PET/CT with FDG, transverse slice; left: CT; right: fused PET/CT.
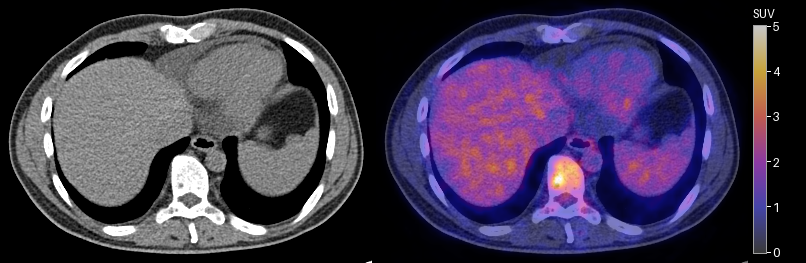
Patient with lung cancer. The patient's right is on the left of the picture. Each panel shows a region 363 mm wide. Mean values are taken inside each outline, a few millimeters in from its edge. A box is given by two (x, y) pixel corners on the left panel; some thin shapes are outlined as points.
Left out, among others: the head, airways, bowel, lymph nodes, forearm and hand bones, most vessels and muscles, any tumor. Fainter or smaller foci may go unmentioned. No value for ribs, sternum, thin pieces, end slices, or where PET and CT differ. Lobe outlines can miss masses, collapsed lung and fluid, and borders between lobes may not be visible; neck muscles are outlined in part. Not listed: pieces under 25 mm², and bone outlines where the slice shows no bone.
Lower chest and upper abdomen.
Anatomy and uptake:
- Liver: (54, 59)-(182, 204); SUVmean 2.2
- Left lower lobe: outline (308, 82) (321, 82) (327, 100) (327, 142) (318, 184) (301, 209) (292, 216) (268, 224) (246, 221) (232, 212) (220, 190) (228, 164) (223, 140) (228, 137) (238, 139) (239, 172) (257, 193) (282, 196) (292, 191) (309, 172) (319, 150) (319, 108) (316, 97) (305, 85); SUVmean 0.7, well below the liver
- Right lower lobe: outline (185, 137) (187, 145) (182, 152) (171, 157) (158, 195) (144, 213) (127, 221) (100, 221) (83, 212) (63, 185) (55, 162) (58, 162) (64, 178) (89, 202) (119, 206) (143, 189) (152, 160) (160, 149); SUVmean 0.7, well below the liver
- Right middle lobe: outline (116, 43) (144, 43) (145, 47) (142, 52) (131, 55) (105, 56) (74, 72) (89, 56)
- Left upper lobe: (285, 45)-(319, 84)
- Spleen: (242, 131)-(315, 192); SUVmean 2.0, similar to the liver
- Myocardium: (225, 51)-(282, 116); SUVmean 1.8, below the liver
- Left ventricle: (256, 59)-(275, 78)
- Right ventricle: (188, 43)-(262, 98); SUVmean 1.3, below the liver
- Aorta: (205, 149)-(225, 172); SUVmean 1.5, below the liver
- Inferior vena cava: (160, 113)-(191, 144); SUVmean 1.7, below the liver
- Left deep back muscles: (197, 219)-(239, 242); SUVmean 0.8
- Right deep back muscles: (142, 219)-(187, 241); SUVmean 0.6
- Sternum: (166, 25)-(200, 43)
- Vertebrae (parts of two levels): (156, 157)-(224, 222) and (189, 222)-(196, 241); SUVmean 2.9
- Right ribs: (62, 53)-(85, 76) and (42, 99)-(50, 121) and (45, 134)-(53, 156) and (54, 176)-(71, 205) and (105, 226)-(135, 235)
- Left ribs: (286, 39)-(313, 61) and (328, 86)-(336, 115) and (326, 133)-(333, 159) and (294, 186)-(321, 222) and (231, 216)-(264, 233)